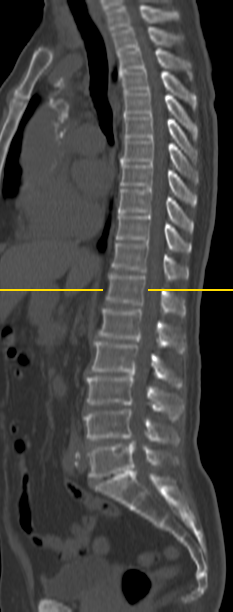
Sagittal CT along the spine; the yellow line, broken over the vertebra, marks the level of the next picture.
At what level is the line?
Level: T12.
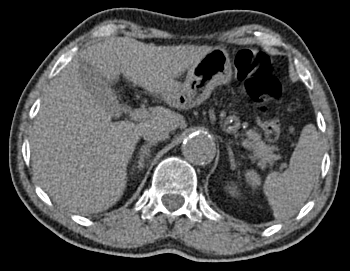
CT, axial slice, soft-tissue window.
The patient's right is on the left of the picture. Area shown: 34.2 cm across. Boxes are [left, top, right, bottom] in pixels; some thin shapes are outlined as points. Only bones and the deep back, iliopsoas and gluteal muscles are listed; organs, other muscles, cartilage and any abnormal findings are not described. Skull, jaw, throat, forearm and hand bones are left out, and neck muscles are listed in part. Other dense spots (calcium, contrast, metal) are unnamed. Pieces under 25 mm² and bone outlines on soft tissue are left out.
The T12 vertebra is at [142, 157, 201, 220]. The left 7th rib is at [300, 71, 312, 87]. Left 8th rib: [317, 112, 324, 130]. Left 9th rib at [322, 154, 329, 174]. Left 10th rib: [297, 201, 313, 217]. Left 11th rib: [263, 225, 281, 234]. Left 12th rib: [200, 196, 221, 219]. The right 7th rib is at [51, 55, 69, 74]. The right 8th rib is at [30, 100, 39, 116]. The right 9th rib is at [23, 140, 29, 163]. Right 10th rib: [36, 188, 50, 203]. Right 11th rib at [71, 215, 90, 225]. Right 12th rib at [135, 191, 148, 208]. The left deep back muscles are at [176, 220, 249, 251]. Right deep back muscles at [96, 215, 164, 242].